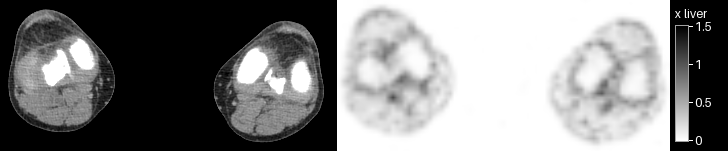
FDG PET/CT, axial slice; CT on the left, PET in inverted gray scale on the right.
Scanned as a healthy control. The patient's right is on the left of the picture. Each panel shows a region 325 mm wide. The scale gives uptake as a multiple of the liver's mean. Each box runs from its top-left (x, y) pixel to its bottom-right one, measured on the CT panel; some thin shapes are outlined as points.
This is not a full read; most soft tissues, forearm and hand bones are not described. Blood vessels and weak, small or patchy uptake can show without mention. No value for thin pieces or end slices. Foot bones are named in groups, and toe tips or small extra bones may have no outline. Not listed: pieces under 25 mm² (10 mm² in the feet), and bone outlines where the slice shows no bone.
At or near the knees.
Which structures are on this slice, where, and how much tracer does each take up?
Left femur, (237, 47) to (269, 86) and (289, 59) to (311, 95), mean uptake 0.1 times the liver's. Right femur (68, 38) to (94, 72): mean uptake 0.0 times the liver's. Left tibia at (264, 69) to (285, 94). Right tibia, (21, 47) to (78, 89), mean uptake 0.2 times the liver's.